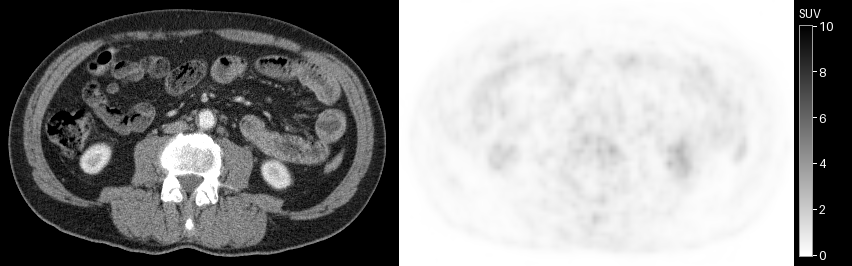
FDG PET/CT, axial view; left: CT; right: PET, darker meaning more uptake.
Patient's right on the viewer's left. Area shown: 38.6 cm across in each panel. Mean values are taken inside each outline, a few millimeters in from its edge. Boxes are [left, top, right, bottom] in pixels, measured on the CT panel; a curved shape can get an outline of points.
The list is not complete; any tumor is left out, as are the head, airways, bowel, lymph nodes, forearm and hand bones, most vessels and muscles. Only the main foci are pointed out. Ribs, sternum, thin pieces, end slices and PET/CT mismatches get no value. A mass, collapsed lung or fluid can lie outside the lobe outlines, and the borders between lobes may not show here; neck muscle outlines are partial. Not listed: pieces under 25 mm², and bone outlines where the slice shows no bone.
Abdomen.
Left kidney: [261, 161, 291, 187]. Right kidney: [81, 144, 111, 173]. Aorta [198, 110, 214, 129]: mean SUV 1.1. The IVC is at [164, 121, 186, 132]. The left paraspinal muscles are at [198, 196, 263, 244], mean SUV 0.6. The right paraspinal muscles are at [113, 193, 183, 240], mean SUV 0.5. The left psoas muscle is at [221, 141, 251, 186], mean SUV 0.6. Right psoas muscle [135, 136, 160, 181]: mean SUV 0.7. Vertebrae (parts of two levels) [160, 134, 222, 203] and [167, 190, 182, 201] and [196, 191, 208, 204] and [186, 221, 191, 226]: mean SUV 1.2.